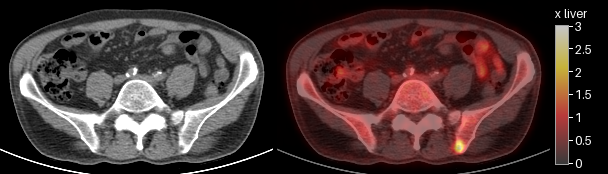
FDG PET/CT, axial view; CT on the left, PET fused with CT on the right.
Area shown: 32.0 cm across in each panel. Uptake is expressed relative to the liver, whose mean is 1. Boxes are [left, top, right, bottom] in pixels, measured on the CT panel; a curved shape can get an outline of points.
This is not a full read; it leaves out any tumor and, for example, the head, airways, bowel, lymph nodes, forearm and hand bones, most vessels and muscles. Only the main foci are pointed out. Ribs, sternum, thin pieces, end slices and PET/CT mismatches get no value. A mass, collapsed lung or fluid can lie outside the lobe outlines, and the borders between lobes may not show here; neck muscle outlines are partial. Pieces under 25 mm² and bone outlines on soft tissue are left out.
Pelvic level.
Anatomy and uptake:
Left common iliac artery: [152, 71, 165, 80]
Right common iliac artery: [126, 67, 136, 75]
Left iliac vein: [135, 75, 157, 85]
Right common iliac vein: [114, 75, 124, 83]
Left deep back muscles: [146, 132, 176, 157]; mean uptake 0.3 times the liver's
Right deep back muscles: [102, 129, 135, 157]; mean uptake 0.3 times the liver's
Left gluteus maximus: [202, 141, 209, 144]
Right gluteus maximus: [75, 143, 80, 147]
Left gluteus medius: outline 250,84 253,89 236,118 211,133 202,134 205,123; mean uptake 0.3 times the liver's
Right gluteus medius: outline 34,103 68,122 75,129 76,135 70,135 46,121 35,110; mean uptake 0.3 times the liver's
Left psoas: [165, 66, 193, 96]; mean uptake 0.3 times the liver's
Left iliacus: outline 236,73 232,87 220,100 198,109 192,106 208,97 224,92
Right psoas: [86, 72, 112, 101]; mean uptake 0.3 times the liver's
Right iliacus: [61, 107, 76, 111]
Left ilium: outline 243,52 249,53 253,59 256,68 254,79 204,120 188,150 182,152 179,134 185,123 186,113 212,107 232,91 240,72; mean uptake 0.9 times the liver's
Right ilium: outline 26,72 50,104 65,112 91,116 94,121 92,128 98,141 95,152 70,122 21,92 20,82; mean uptake 0.9 times the liver's
Sacrum: [172, 111, 182, 122] and [94, 116, 102, 123]
Vertebra: [102, 80, 165, 117] and outline 149,117 157,123 159,129 149,129 140,139 142,147 138,148 137,134 119,127 126,119 139,126; mean uptake 1.0 times the liver's